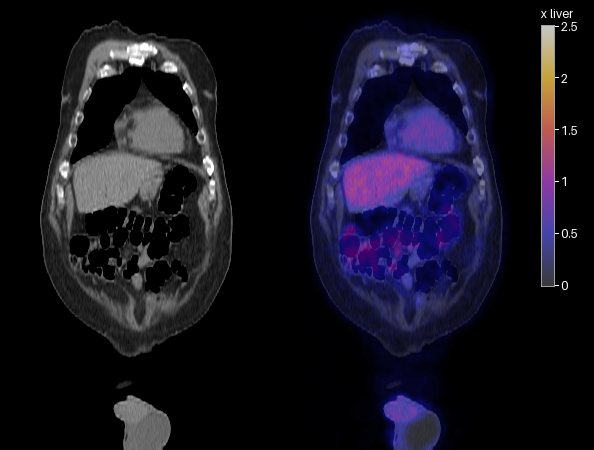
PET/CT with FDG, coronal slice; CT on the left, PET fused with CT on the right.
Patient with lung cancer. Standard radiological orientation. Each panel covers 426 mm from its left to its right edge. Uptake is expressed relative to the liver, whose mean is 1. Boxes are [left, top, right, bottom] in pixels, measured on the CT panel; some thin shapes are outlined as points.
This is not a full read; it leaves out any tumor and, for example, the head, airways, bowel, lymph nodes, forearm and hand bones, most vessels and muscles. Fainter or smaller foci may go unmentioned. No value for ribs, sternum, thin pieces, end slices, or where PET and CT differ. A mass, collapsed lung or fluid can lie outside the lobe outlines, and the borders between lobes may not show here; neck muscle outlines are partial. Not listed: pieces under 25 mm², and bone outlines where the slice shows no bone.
The plane lies in the front part of the trunk.
Anatomy and uptake:
- Liver: [73, 153, 160, 211]; here 0.9 times the whole liver's mean
- Right middle lobe: [71, 100, 124, 161]; mean uptake 0.1 times the liver's
- Left upper lobe: outline 143,69 148,69 149,72 164,72 165,75 173,75 174,78 178,78 181,90 184,91 189,100 192,115 197,125 195,133 192,125 186,124 185,119 182,118 176,108 171,108 164,99 160,99 159,96 155,96 149,90 148,84 143,77; mean uptake 0.1 times the liver's
- Right upper lobe: [86, 69, 140, 105]; mean uptake 0.1 times the liver's
- Stomach: [139, 169, 163, 199]; mean uptake 0.5 times the liver's
- Right ventricle: [130, 106, 183, 152]; mean uptake 0.7 times the liver's
- Sternum: [126, 44, 146, 65]
- Right ribs: [97, 69, 103, 77] and [75, 112, 83, 124] and [69, 134, 76, 146]
- Left ribs: [170, 69, 176, 71] and [183, 84, 191, 93] and [193, 106, 198, 118] and [197, 131, 205, 143]